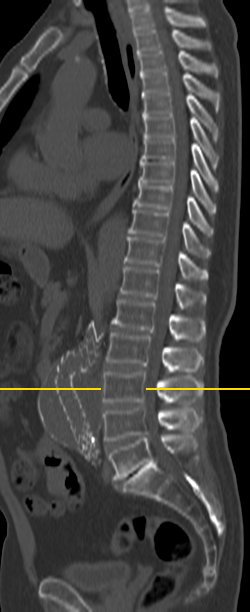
Sagittal CT along the spine; the yellow line, broken over the vertebra, marks the level of the next picture.
Level: L3.
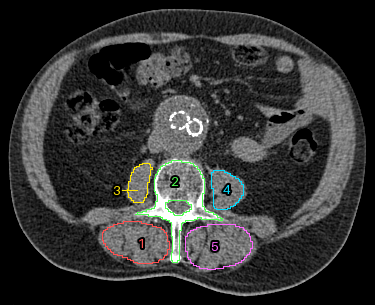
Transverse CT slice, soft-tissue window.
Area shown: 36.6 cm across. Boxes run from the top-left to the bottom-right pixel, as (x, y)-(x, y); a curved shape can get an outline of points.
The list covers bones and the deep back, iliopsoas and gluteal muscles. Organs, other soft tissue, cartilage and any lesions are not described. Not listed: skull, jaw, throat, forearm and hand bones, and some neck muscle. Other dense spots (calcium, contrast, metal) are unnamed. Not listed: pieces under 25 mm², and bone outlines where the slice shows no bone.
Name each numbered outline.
1: right deep back muscles
2: L3 vertebra
3: right psoas
4: left psoas
5: left deep back muscles